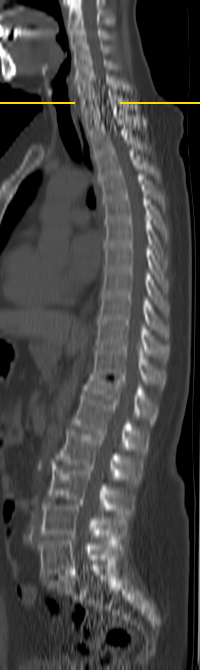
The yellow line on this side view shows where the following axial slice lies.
The line crosses the C7 vertebral body.
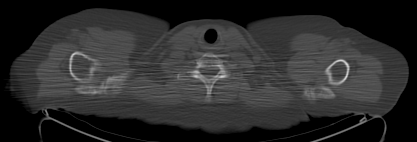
Transverse CT slice, bone window.
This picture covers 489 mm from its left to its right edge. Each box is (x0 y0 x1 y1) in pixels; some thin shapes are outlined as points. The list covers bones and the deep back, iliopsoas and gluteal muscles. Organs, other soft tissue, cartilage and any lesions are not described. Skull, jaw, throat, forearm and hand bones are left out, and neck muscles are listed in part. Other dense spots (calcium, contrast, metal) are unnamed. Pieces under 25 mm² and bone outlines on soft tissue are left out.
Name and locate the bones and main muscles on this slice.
Structures:
C7 vertebra: outline 206,53 217,55 225,67 234,65 233,68 226,69 228,76 213,83 209,100 206,100 205,83 189,75 194,70 207,77 217,74 220,69 217,67 196,67 196,60
Part of T1: (178 74 186 79)
Left clavicle: (305 90 310 96)
Right clavicle: (103 75 124 92)
Left humerus: (325 59 349 85)
Right humerus: (69 51 99 83)
Left scapula: (311 86 333 97)
Right scapula: (76 78 103 93)
Left deep back muscles: (215 82 235 100)
Right deep back muscles: (181 80 203 98)